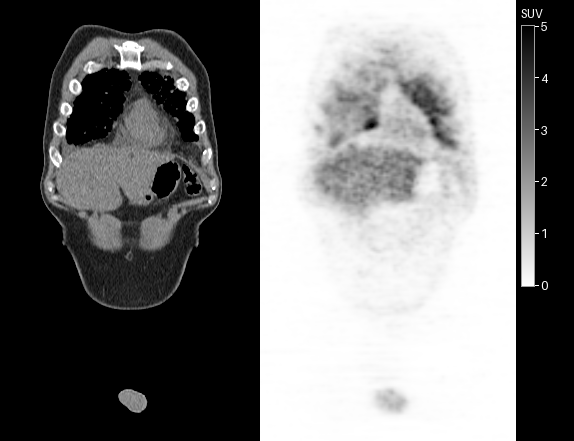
FDG PET/CT, coronal reformat; CT on the left, PET in inverted gray scale on the right.
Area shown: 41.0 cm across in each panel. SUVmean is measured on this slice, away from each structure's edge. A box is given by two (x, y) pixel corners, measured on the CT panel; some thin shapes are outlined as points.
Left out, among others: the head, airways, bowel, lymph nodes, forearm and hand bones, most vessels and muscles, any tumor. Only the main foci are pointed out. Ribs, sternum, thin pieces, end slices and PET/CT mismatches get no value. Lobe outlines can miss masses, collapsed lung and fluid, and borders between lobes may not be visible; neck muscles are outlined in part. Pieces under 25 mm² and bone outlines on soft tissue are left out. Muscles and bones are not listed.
The plane lies in the front part of the trunk.
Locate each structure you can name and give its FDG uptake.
| Structure | Location | Uptake |
|---|---|---|
| liver | (56, 146)-(173, 211) | SUVmean 2.1 |
| right upper lobe | (81, 69)-(127, 85) | - |
| stomach | (130, 160)-(180, 205) | SUVmean 0.8, well below the liver |
| myocardium | (162, 126)-(167, 134) | - |
| right ventricle | (125, 98)-(164, 145) | SUVmean 1.4, below the liver |
There is a focus of increased uptake in the chest, right of the midline (peak above SUV 5, the top of the scale), at (106, 120)-(114, 128). There is a focus of increased uptake in the left lung field (peak SUV 3.6 in this picture), at (153, 83)-(168, 89). Focal uptake in the left lung field, at (141, 83)-(149, 85): peak SUV 3.1 in this picture.